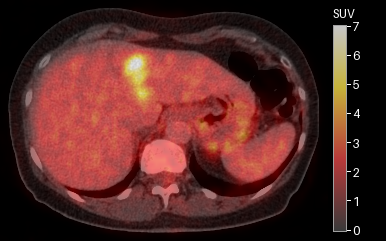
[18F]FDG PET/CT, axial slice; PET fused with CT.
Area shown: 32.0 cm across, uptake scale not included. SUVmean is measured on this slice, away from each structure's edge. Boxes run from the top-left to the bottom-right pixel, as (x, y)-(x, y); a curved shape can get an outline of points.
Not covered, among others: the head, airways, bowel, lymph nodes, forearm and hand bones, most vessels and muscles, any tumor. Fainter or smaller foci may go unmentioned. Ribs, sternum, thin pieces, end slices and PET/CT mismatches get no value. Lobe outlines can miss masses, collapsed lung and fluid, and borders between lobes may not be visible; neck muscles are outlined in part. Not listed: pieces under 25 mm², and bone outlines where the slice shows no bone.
Level of the lung bases and upper abdomen.
Anatomy and uptake:
- Liver: (28, 39)-(247, 189); SUVmean 2.3
- Left lower lobe: outline (294, 149) (272, 182) (244, 194) (219, 194) (202, 185) (190, 168) (192, 158) (195, 165) (213, 180) (236, 187) (250, 186) (276, 176)
- Right lower lobe: (88, 166)-(136, 197)
- Spleen: (221, 123)-(295, 182); SUVmean 2.3
- Stomach: (181, 87)-(253, 148); SUVmean 2.4; within 1 cm of its outline or inside it: peak SUV 4.1 in this picture
- Aorta: (165, 121)-(190, 143); SUVmean 2.1
- Inferior vena cava: (128, 115)-(149, 129)
- Left deep back muscles: (171, 192)-(232, 216); SUVmean 0.9
- Right deep back muscles: (101, 193)-(160, 217); SUVmean 0.8
- Vertebra: (141, 140)-(186, 172) and (153, 186)-(178, 208)
- Right ribs: (39, 55)-(50, 66) and (25, 90)-(30, 103) and (30, 147)-(41, 168) and (117, 189)-(129, 199) and (67, 190)-(83, 200)
- Left ribs: (281, 56)-(290, 66) and (299, 87)-(304, 99) and (299, 132)-(304, 148) and (253, 184)-(272, 197) and (204, 190)-(216, 198)
There is also increased uptake at (125, 55)-(149, 99) (peak above SUV 7, the top of the scale).